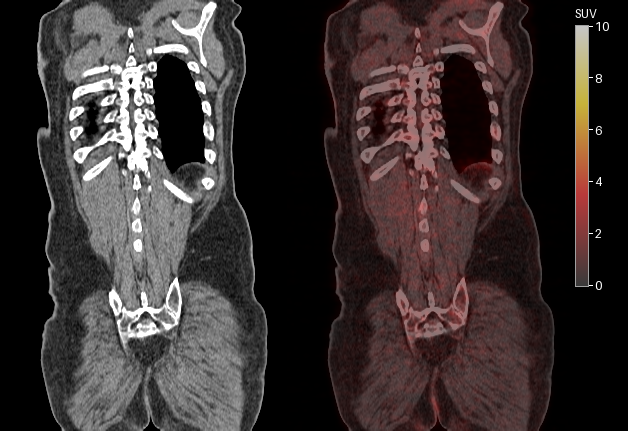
18F-FDG PET/CT, coronal reformat; left: CT; right: fused PET/CT.
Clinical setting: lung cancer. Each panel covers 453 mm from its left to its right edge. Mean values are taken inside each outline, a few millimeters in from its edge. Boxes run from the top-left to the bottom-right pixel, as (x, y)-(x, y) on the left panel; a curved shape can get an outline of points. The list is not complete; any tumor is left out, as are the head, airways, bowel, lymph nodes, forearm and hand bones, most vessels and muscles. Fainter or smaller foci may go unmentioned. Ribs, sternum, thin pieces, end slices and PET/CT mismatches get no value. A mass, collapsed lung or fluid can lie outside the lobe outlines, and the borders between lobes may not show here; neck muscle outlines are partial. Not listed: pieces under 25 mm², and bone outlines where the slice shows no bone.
The plane lies in the back part of the trunk.
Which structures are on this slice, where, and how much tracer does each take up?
Anatomy and uptake:
Left lower lobe: (153, 56)-(203, 170); SUVmean 0.4
Left deep back muscles: (140, 169)-(187, 306) and (134, 30)-(153, 63); SUVmean 0.9
Right deep back muscles: (82, 161)-(139, 312) and (106, 36)-(127, 66); SUVmean 1.0
Left gluteus maximus: (157, 281)-(236, 430); SUVmean 0.7
Right gluteus maximus: (78, 290)-(137, 428); SUVmean 0.7
Left ilium: (167, 277)-(180, 316); SUVmean 1.4
Right ilium: (109, 290)-(120, 312); SUVmean 1.3
Sacrum: (118, 294)-(176, 348); SUVmean 1.2
Left scapula: outline (209, 2) (214, 4) (214, 8) (201, 34) (201, 53) (205, 60) (205, 65) (202, 65) (198, 39) (195, 36) (184, 35) (181, 31) (178, 31) (174, 22) (185, 30) (194, 28) (198, 25) (202, 11); SUVmean 1.4
Vertebrae (parts of 13 levels): (128, 28)-(133, 38) and (129, 45)-(133, 51) and (146, 51)-(150, 55) and (126, 56)-(134, 66) and (121, 64)-(147, 81) and (110, 66)-(119, 72) and (112, 81)-(144, 95) and (134, 92)-(143, 106) and (115, 94)-(128, 111) and (115, 109)-(128, 130) and (134, 109)-(145, 123) and (134, 126)-(148, 147) and (114, 129)-(131, 151) and (128, 150)-(150, 170) and (145, 167)-(148, 177) and (122, 171)-(125, 173) and (134, 176)-(139, 190) and (148, 187)-(150, 190) and (132, 197)-(139, 213) and (132, 219)-(140, 231) and (134, 240)-(140, 250); SUVmean 1.4
Right ribs: (96, 66)-(107, 72) and (73, 79)-(112, 98) and (101, 94)-(115, 106) and (70, 107)-(83, 119) and (104, 111)-(115, 123) and (71, 127)-(82, 140) and outline (112, 129) (115, 131) (112, 140) (104, 141) (90, 149) (82, 162) (75, 158) (74, 154) (79, 148) (94, 146) (105, 133) and outline (107, 157) (109, 157) (109, 160) (106, 166) (88, 179) (85, 179) (85, 174)
Left ribs: (154, 45)-(186, 53) and (148, 62)-(155, 70) and (187, 62)-(197, 72) and (145, 77)-(151, 87) and (195, 81)-(204, 93) and (144, 94)-(152, 104) and (201, 101)-(209, 115) and (144, 109)-(153, 119) and (203, 124)-(212, 140) and (148, 126)-(156, 138) and (153, 146)-(162, 158) and (204, 148)-(213, 162) and (202, 178)-(212, 188) and outline (164, 180) (167, 180) (168, 184) (176, 187) (179, 191) (182, 191) (183, 193) (188, 195) (190, 200) (186, 200) (185, 198) (182, 198) (181, 196) (176, 194) (173, 190) (170, 190) (165, 185)